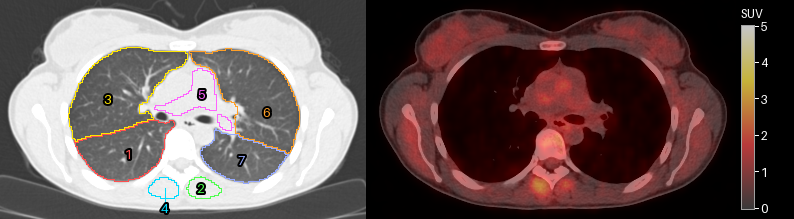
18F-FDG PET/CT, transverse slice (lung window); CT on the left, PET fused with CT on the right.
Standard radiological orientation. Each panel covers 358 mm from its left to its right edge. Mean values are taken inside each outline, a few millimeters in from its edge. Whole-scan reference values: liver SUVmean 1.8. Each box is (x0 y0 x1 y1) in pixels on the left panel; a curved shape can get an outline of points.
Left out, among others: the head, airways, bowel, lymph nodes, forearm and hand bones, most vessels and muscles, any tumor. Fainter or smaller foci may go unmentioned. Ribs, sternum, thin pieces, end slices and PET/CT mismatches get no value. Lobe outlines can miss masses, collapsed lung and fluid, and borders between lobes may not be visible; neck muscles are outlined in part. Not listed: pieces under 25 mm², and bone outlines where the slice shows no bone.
The slice passes through the chest.
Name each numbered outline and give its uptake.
1: right lower lobe, SUVmean about 0.5, well below the liver
2: left deep back muscles, SUVmean about 1.2
3: right upper lobe, SUVmean about 0.4, well below the liver
4: right deep back muscles
5: pulmonary artery, SUVmean about 1.2, below the liver
6: left upper lobe, SUVmean about 0.4, well below the liver
7: left lower lobe, SUVmean about 0.5, well below the liver
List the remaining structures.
Aorta: (166 71 188 93) and (194 125 213 144); SUVmean about 1.2, below the liver
Left scapula: outline 328,108 333,112 333,116 322,128 317,154 298,184 303,170 314,156 319,124
Right scapula: outline 36,104 40,105 44,112 50,129 52,152 70,178 69,181 49,150 46,127 32,111
Sternum: (170 41 194 49)
Vertebrae (parts of two levels): (165 130 194 159) and (166 167 174 172) and (186 167 194 172) and (163 168 198 187); SUVmean about 1.9
Right ribs: (77 57 99 81) and (62 103 67 124) and (66 137 76 156) and (139 155 167 183) and (83 171 113 189)
Left ribs: (272 59 293 84) and (302 108 307 130) and (291 143 299 163) and (195 157 209 172) and (254 174 279 192)
Focal uptake in the right deep back muscles, at (165 180 173 190): peak SUV 2.8 in this picture.